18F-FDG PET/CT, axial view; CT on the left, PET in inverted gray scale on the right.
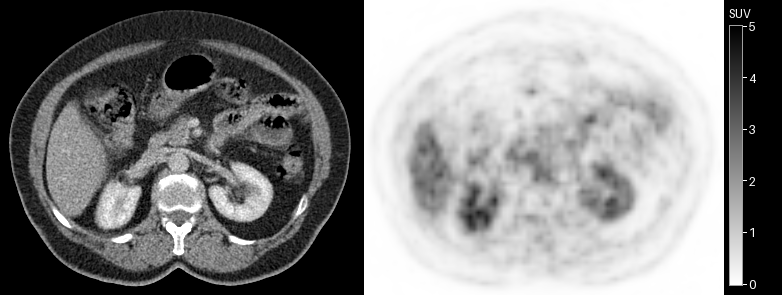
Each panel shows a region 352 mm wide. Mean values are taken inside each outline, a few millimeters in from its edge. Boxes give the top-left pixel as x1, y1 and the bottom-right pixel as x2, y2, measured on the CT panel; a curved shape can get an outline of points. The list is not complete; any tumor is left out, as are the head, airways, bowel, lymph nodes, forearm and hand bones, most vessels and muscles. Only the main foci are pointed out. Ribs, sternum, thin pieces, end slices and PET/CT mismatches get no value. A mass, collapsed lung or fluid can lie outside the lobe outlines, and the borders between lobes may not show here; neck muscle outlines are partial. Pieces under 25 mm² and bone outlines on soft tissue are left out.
Abdominal level.
Outlined structures:
- Left kidney: x1=209 y1=162 x2=272 y2=221; SUVmean 2.6
- Right kidney: x1=96 y1=181 x2=141 y2=227; SUVmean 3.1
- Liver: x1=46 y1=104 x2=105 y2=215; SUVmean 2.0
- Pancreas: x1=160 y1=116 x2=188 y2=144; SUVmean 1.6
- Stomach: x1=149 y1=53 x2=215 y2=117; SUVmean 0.6
- Aorta: x1=168 y1=150 x2=188 y2=172; SUVmean 2.2
- Inferior vena cava: x1=140 y1=148 x2=162 y2=166; SUVmean 2.3
- Left deep back muscles: x1=186 y1=228 x2=247 y2=267; SUVmean 0.8
- Right deep back muscles: x1=108 y1=230 x2=172 y2=266; SUVmean 0.8
- Left psoas: x1=203 y1=204 x2=208 y2=214
- Vertebrae (parts of two levels): x1=158 y1=175 x2=197 y2=188 and x1=186 y1=206 x2=199 y2=211 and x1=166 y1=223 x2=191 y2=254; SUVmean 1.3
- Right ribs: x1=52 y1=208 x2=68 y2=226 and x1=111 y1=235 x2=130 y2=241
- Left ribs: x1=297 y1=195 x2=307 y2=214 and x1=231 y1=236 x2=255 y2=243
Increased uptake in or close to the right kidney lies at x1=104 y1=215 x2=108 y2=223; peak SUV 4.4 in this picture.